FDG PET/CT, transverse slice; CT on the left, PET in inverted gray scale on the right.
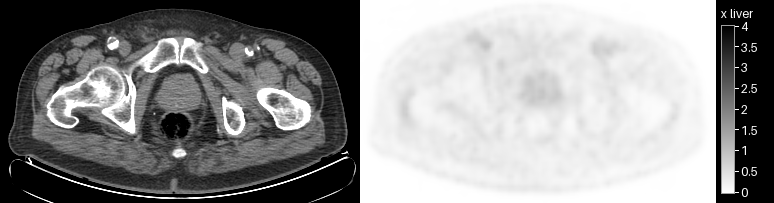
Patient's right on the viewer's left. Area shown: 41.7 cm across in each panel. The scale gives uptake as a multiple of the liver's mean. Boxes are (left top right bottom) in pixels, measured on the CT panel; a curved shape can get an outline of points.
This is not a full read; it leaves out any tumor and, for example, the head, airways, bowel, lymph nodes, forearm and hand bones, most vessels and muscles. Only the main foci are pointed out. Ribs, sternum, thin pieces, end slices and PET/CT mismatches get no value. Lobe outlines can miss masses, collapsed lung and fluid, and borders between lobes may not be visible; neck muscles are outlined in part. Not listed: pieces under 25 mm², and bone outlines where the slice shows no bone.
The slice passes through the pelvis.
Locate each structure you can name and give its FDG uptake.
On this slice:
Left femoral artery: (244 47 252 55)
Right femoral artery: (107 37 117 48)
Left femoral vein: (230 44 242 58)
Right femoral vein: (118 41 129 54)
Left gluteus maximus: (191 129 320 174); mean uptake 0.3 times the liver's
Right gluteus maximus: (37 125 163 173); mean uptake 0.3 times the liver's
Left iliopsoas: (258 60 280 83); mean uptake 0.4 times the liver's
Right iliopsoas: (79 49 103 68); mean uptake 0.5 times the liver's
Left ischium: (222 98 244 134); mean uptake 0.2 times the liver's
Left pubic bone: (180 38 207 72); mean uptake 0.4 times the liver's
Right acetabulum and ischium: (102 69 135 133); mean uptake 0.3 times the liver's
Right pubic bone: (137 38 178 72); mean uptake 0.5 times the liver's
Coccyx or lowest sacrum: (173 149 185 157)
Left femur: (257 87 310 129); mean uptake 0.1 times the liver's
Right femur: (47 65 124 127); mean uptake 0.2 times the liver's